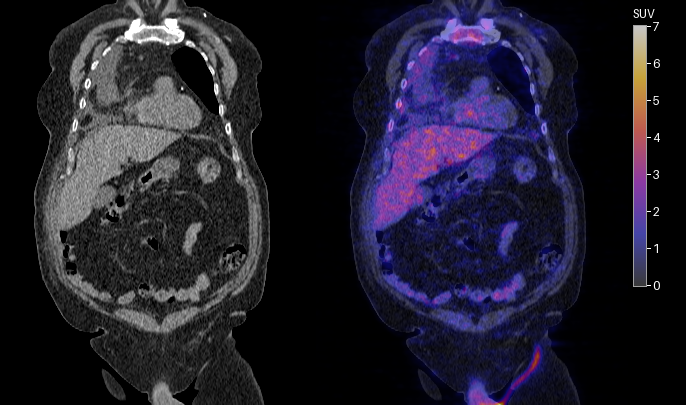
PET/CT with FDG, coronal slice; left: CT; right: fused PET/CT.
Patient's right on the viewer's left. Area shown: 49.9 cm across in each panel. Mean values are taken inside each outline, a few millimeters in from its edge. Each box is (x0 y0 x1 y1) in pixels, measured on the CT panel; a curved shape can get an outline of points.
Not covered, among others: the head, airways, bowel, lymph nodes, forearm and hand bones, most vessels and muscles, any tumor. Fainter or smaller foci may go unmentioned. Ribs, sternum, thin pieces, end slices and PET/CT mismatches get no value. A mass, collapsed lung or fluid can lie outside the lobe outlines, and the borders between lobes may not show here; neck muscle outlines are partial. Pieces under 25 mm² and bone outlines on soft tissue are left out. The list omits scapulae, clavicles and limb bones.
The plane lies in the front part of the trunk.
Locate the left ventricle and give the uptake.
At (172 97 196 125); SUVmean 1.3, below the liver.
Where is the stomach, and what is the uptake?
At (197 157 219 183) and (159 159 178 171); SUVmean 1.1, below the liver.
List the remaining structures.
Pancreas: (157 172 176 181)
Liver: (54 126 180 230); SUVmean 2.6
Right ribs: (116 37 121 40) and (103 47 109 55) and (91 62 97 68) and (85 79 89 89) and (80 99 84 108) and (72 120 76 130)
Sternum: (135 24 168 42)
Myocardium: (162 92 203 130); SUVmean 1.5, below the liver
Left ribs: (179 30 182 40) and (185 41 194 46) and (200 52 206 61) and (209 66 213 74) and (214 84 217 93) and (218 105 222 115) and (225 124 229 134) and (232 148 237 158)
Gallbladder: (93 186 115 207); SUVmean 2.0, below the liver
Right atrium: (124 90 138 119); SUVmean 1.4, below the liver
Right ventricle: (138 77 175 126); SUVmean 1.7, below the liver
Left upper lobe: (171 47 217 113); SUVmean 0.5, well below the liver
Focal uptake in the region below the hip bones, left of the midline, at (179 401 187 404): peak SUV 6.4 in this picture.
There is increased uptake outside the named organs at (216 352 221 366) (peak SUV 4.6 in this picture).